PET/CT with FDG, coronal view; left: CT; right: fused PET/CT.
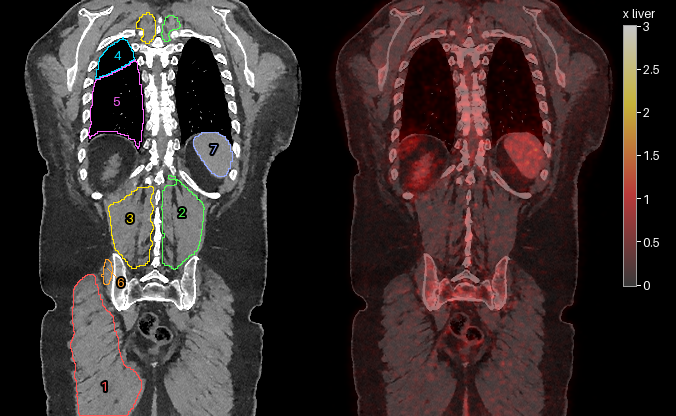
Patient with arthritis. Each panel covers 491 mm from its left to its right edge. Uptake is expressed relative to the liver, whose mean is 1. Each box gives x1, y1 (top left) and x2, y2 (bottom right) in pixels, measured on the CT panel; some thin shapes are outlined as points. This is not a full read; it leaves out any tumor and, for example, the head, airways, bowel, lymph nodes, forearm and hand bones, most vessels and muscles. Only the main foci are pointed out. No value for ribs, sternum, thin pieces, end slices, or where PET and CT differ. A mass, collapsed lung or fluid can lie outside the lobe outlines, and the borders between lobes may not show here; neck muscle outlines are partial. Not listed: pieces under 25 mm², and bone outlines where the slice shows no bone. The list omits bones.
The plane lies in the back part of the trunk.
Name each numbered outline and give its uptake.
1: right gluteus maximus, about 0.2 x liver
2: left paraspinal muscles, about 0.2 x liver
3: right paraspinal muscles, about 0.2 x liver
4: upper lobe of the right lung, about 0.2 x liver
5: lower lobe of the right lung, about 0.2 x liver
6: right gluteus medius, about 0.2 x liver
7: spleen, about 0.8 x liver
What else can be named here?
Right kidney: x1=101 y1=154 x2=118 y2=180
Lower lobe of the left lung: x1=175 y1=36 x2=230 y2=140; about 0.2 x liver
Left gluteus maximus: x1=166 y1=272 x2=230 y2=415; about 0.2 x liver